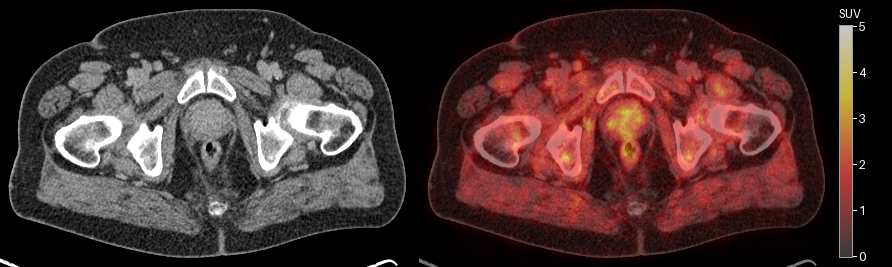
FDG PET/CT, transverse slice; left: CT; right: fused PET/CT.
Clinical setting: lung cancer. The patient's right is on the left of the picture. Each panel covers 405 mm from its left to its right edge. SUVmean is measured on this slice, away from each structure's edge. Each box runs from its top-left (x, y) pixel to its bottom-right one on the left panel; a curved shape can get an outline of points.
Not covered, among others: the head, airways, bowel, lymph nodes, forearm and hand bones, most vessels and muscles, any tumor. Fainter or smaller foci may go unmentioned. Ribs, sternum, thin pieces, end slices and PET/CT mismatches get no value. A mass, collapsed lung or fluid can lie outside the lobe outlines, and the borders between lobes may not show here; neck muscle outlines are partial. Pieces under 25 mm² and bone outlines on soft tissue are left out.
Pelvis.
| Structure | Location | Uptake |
|---|---|---|
| left femoral vein | (260, 65) to (270, 76) | - |
| left gluteus maximus | (240, 150) to (378, 229) | SUVmean 1.2 |
| right gluteus maximus | (45, 168) to (195, 233) | SUVmean 1.2 |
| left iliopsoas | (287, 73) to (321, 100) | SUVmean 1.9 |
| right iliopsoas | (94, 85) to (122, 109) | SUVmean 1.3 |
| left acetabulum and ischium | (254, 121) to (292, 170) | SUVmean 1.7 |
| left pubic bone | (207, 68) to (235, 101) | SUVmean 1.6 |
| right ischium | (128, 125) to (162, 176) | SUVmean 1.8 |
| right pubic bone | (177, 71) to (204, 103) | SUVmean 1.9 |
| coccyx or lowest sacrum | (210, 202) to (226, 215) | - |
| left femur | (273, 101) to (361, 154) | SUVmean 1.1 |
| right femur | (56, 115) to (122, 166) | SUVmean 1.4 |